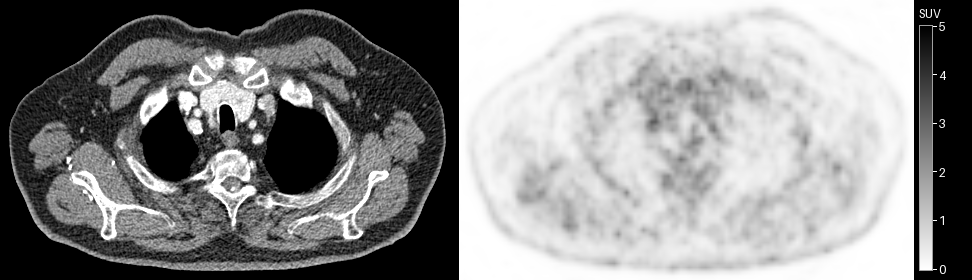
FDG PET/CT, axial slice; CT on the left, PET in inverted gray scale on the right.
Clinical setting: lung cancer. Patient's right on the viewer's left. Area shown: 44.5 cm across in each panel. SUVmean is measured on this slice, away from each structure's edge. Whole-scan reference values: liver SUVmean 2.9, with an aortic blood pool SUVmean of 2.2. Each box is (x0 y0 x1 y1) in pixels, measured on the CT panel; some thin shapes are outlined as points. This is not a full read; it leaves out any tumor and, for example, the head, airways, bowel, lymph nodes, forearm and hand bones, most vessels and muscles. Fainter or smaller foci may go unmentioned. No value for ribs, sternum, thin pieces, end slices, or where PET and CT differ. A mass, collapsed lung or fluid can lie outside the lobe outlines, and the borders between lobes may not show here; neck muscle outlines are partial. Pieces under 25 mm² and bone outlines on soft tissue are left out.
Lower neck and top of the chest.
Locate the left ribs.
At (281 80 311 107) and outline 326,105 336,114 350,135 348,144 343,148 338,132 335,131 327,117 and outline 352,158 345,179 325,198 303,207 270,201 269,197 277,194 316,194.
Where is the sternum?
At (236 58 256 74) and (205 56 222 69).
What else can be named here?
Right scapula: outline 80,170 91,173 101,191 109,199 118,203 136,205 151,212 140,208 120,210 114,220 115,236 103,237 101,233 103,217 97,203 88,192 84,191 82,186 71,180 72,172; SUVmean 1.4
Left scapula: outline 375,170 385,170 388,174 371,187 355,215 355,224 361,231 359,236 346,238 340,221 331,217 325,219 325,215 298,223 316,214 350,210 362,199 369,174; SUVmean 1.2
Right ribs: (140 91 166 124) and outline 129,157 155,179 171,185 172,188 174,186 174,190 160,191 144,184 130,167 127,159 and (193 166 211 179)
Left upper lobe: (266 102 334 191); SUVmean 0.5, well below the liver
Right deep back muscles: (190 197 225 230); SUVmean 0.9
Right upper lobe: (144 103 196 179); SUVmean 0.6, well below the liver
Right clavicle: (186 64 211 85); SUVmean 1.6
Right thyroid lobe: (200 85 224 125); SUVmean 1.9, below the liver
Vertebrae (parts of three levels): (215 150 240 161) and outline 244,156 249,167 249,181 228,175 220,182 220,186 231,194 244,187 255,188 255,192 238,205 235,224 231,225 227,206 212,193 199,188 215,179 219,165 and (256 196 270 207); SUVmean 1.6
Left thyroid lobe: (225 85 255 121); SUVmean 1.9, below the liver
Left clavicle: (243 67 268 88); SUVmean 2.1
Left deep back muscles: (240 202 269 231); SUVmean 0.6